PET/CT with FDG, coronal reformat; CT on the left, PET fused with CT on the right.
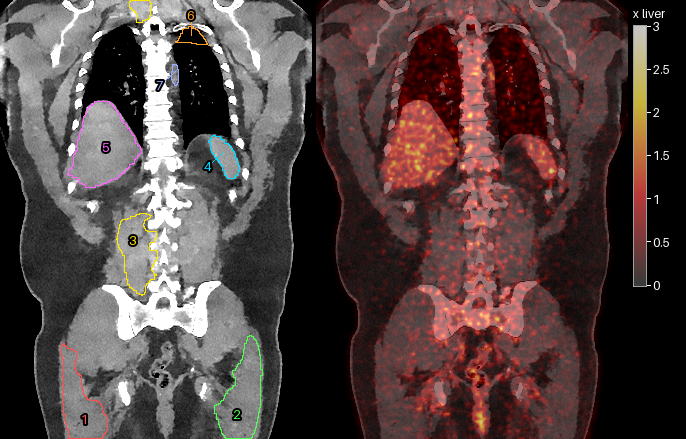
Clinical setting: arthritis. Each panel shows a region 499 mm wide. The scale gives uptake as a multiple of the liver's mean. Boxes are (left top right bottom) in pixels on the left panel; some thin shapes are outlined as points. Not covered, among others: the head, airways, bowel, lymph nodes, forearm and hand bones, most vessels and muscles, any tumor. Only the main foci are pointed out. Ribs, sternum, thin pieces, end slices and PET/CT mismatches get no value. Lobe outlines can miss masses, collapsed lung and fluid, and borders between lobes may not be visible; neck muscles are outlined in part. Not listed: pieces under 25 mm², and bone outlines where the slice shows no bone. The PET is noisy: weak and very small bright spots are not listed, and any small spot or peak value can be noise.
The plane lies in the back part of the trunk.
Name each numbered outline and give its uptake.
1: right gluteus maximus, mean uptake 0.2 times the liver's
2: left gluteus maximus, mean uptake 0.2 times the liver's
3: right deep back muscles, mean uptake 0.4 times the liver's
4: spleen, mean uptake 1.0 times the liver's
5: liver, here 1.1 times the whole liver's mean
6: left upper lobe
7: aorta
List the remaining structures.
Left lower lobe: (173 43 229 147); mean uptake 0.4 times the liver's
Right lower lobe: (82 56 145 143); mean uptake 0.5 times the liver's
Right upper lobe: (91 24 140 70); mean uptake 0.5 times the liver's
Left deep back muscles: (169 205 215 283) and (158 0 179 22); mean uptake 0.3 times the liver's
Left gluteus medius: (208 288 242 353); mean uptake 0.3 times the liver's
Right gluteus medius: (68 288 116 368); mean uptake 0.3 times the liver's
Left ilium: (192 280 219 335); mean uptake 0.6 times the liver's
Left ischium: (200 383 206 397)
Right ilium: (102 284 132 339); mean uptake 0.7 times the liver's
Right ischium: (118 381 129 404); mean uptake 0.6 times the liver's
Sacrum: (129 300 193 333); mean uptake 0.9 times the liver's
Left scapula: outline 213,0 216,0 221,5 229,5 234,0 242,0 242,3 233,11 233,14 235,22 242,26 248,35 249,47 256,50 259,55 258,69 253,63 252,53 248,48 243,30 238,28 228,14 215,7; mean uptake 0.4 times the liver's
Right scapula: outline 63,0 69,0 70,3 76,8 85,8 90,0 92,0 92,7 87,10 82,10 76,16 74,23 62,34 62,45 59,51 59,57 57,58 57,63 53,67 51,60 51,51 55,45 61,42 62,31 74,17 73,11 65,7 65,5 63,4; mean uptake 0.3 times the liver's
Vertebrae (parts of 17 levels): (152 5 156 10) and (132 11 135 15) and (143 15 164 25) and (159 23 174 33) and (141 26 148 34) and (146 41 165 58) and (146 60 167 74) and (146 75 167 89) and (145 90 169 104) and (145 105 170 119) and (146 120 174 137) and (147 139 174 155) and (147 156 174 172) and (166 176 177 205) and (149 179 160 205) and outline 172,194 175,199 182,203 190,201 190,204 182,204 179,207 177,205 174,206 170,213 174,224 169,223 164,217 154,227 154,209 151,207 147,209 147,204 153,195 155,213 159,214 163,206 168,213 172,209 and (175 218 179 224) and (147 220 151 228) and (160 228 167 240) and (149 244 153 247) and (174 244 177 248) and (160 249 167 262) and (174 265 177 269) and outline 163,269 165,275 170,281 177,281 174,286 174,290 170,288 165,279 161,280 155,289 152,288 151,281 156,281 163,273 and (175 283 179 288) and (147 284 151 288) and (152 288 174 299); mean uptake 0.8 times the liver's
Right ribs: (133 29 138 34) and (93 31 101 40) and (141 41 145 50) and (82 53 90 60) and (79 69 85 75) and (76 84 83 90) and (75 100 81 109) and (72 120 78 129) and (68 144 73 155) and (144 164 146 168) and (68 183 74 193) and (138 185 147 190) and (87 201 96 212)
Left ribs: outline 180,24 193,24 194,25 199,24 200,25 203,25 206,26 211,31 211,33 208,33 206,30 196,27 195,25 192,25 191,24 188,24 185,27 174,30 175,26 178,26 and (166 41 170 52) and (214 45 221 53) and (221 64 228 72) and (225 80 232 88) and (229 96 234 104) and (230 115 236 124) and (236 139 242 148) and (177 158 181 167) and (242 169 248 179) and (178 183 185 185) and (229 190 235 200)
A focus of increased uptake lies in the region below the hip bones, near the midline, at (162 420 165 425); peak uptake 2.5 times the liver's mean.